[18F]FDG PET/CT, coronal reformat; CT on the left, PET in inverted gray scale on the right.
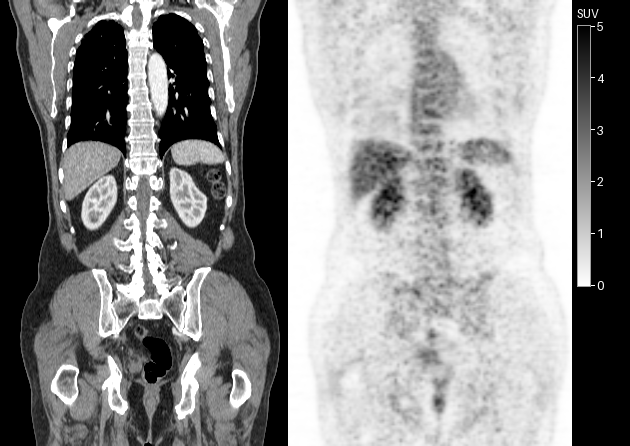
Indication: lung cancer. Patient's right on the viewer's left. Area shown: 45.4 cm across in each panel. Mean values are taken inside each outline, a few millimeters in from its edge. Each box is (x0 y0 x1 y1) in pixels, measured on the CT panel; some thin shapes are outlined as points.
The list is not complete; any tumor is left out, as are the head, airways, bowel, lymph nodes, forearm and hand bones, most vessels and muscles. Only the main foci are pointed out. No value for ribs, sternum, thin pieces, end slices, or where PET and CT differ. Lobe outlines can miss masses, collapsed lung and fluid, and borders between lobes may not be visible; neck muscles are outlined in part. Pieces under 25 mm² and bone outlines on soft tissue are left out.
The plane lies in the back part of the trunk.
Structures:
- Left kidney: (170 169 206 226); mean SUV 3.2, similar to the liver
- Right kidney: (82 176 115 228); mean SUV 3.4, similar to the liver
- Liver: (64 142 120 200); mean SUV 3.0
- Lower lobe of the left lung: (155 47 220 158); mean SUV 0.8, well below the liver
- Lower lobe of the right lung: (68 64 126 155); mean SUV 0.9, well below the liver
- Upper lobe of the left lung: (152 13 207 85); mean SUV 0.6, well below the liver
- Upper lobe of the right lung: (72 21 126 91); mean SUV 0.6, well below the liver
- Spleen: (171 141 223 166); mean SUV 2.3, below the liver
- Aorta: (148 54 167 115); mean SUV 2.0, below the liver
- Right paraspinal muscles: (113 0 125 3)
- Left gluteus maximus: (246 345 265 376) and (217 424 235 445)
- Right gluteus maximus: (35 322 64 368) and (74 427 81 438); mean SUV 0.6
- Left gluteus medius: (202 272 260 364); mean SUV 0.6
- Right gluteus medius: (52 270 97 336) and (54 352 65 361); mean SUV 0.6
- Left iliac bone: (182 266 209 340); mean SUV 1.5
- Left pelvic bone: (176 354 199 419); mean SUV 1.0
- Right iliac bone: (93 268 114 336); mean SUV 1.4
- Right pelvic bone: (102 356 126 413); mean SUV 0.9
- Sacrum: (111 287 185 333); mean SUV 1.4
- Right clavicle: (73 0 78 1)
- Left femur: (230 369 250 408); mean SUV 0.5
- Right femur: (51 364 77 406); mean SUV 0.4
- Left humerus: (220 0 236 6); mean SUV 0.6
- Left scapula: outline 194,0 218,0 222,6 231,7 231,14 224,30 224,35 228,37 228,81 231,84 232,111 229,110 225,100 224,62 218,22 212,12 204,6 200,8; mean SUV 1.0
- Right scapula: outline 71,4 73,4 74,9 72,18 65,21 58,28 53,39 52,78 56,111 52,117 52,32 48,25 48,19 52,15 57,19 62,19 69,14; mean SUV 1.1
- Vertebrae (parts of 18 levels): (130 0 142 3) and (154 0 161 5) and (140 4 152 12) and (122 6 131 16) and (117 13 131 25) and (141 13 150 31) and (127 32 149 46) and (127 49 147 61) and (127 62 145 76) and (127 75 147 91) and (129 90 149 106) and (127 107 153 121) and (127 124 156 138) and (129 141 156 156) and (129 157 157 173) and (131 176 137 188) and (150 176 156 188) and (127 197 136 209) and (149 197 161 211) and (123 212 140 241) and (146 212 167 244) and outline 132,232 135,243 140,242 142,247 138,263 132,246 130,248 118,248 113,243 113,238 125,242 and (153 232 161 246) and (146 244 154 263) and (148 253 166 278) and outline 131,255 133,255 137,264 142,262 140,266 142,268 140,280 134,269 129,273 117,267 117,264 128,266 and (153 272 179 289) and (117 274 142 291); mean SUV 2.3
- Right ribs: outline 107,13 116,13 117,18 101,18 100,20 94,21 93,23 90,23 88,25 94,17 100,17 101,15 106,15 and (124 32 127 38) and (75 34 81 42) and (69 47 74 55) and (68 62 72 72) and (66 79 71 89) and (66 97 70 110) and (66 116 69 126) and (63 139 65 151) and (126 159 127 166) and (59 169 62 183) and (126 178 129 188) and (60 201 65 211) and (70 227 73 231)
- Left ribs: (154 9 164 16) and (174 11 189 20) and (195 22 203 31) and (149 30 151 36) and (202 37 208 46) and (205 54 210 63) and (207 69 212 81) and (208 88 213 98) and (210 107 215 119) and (217 131 222 145) and (226 161 230 173) and (158 178 161 188) and (226 195 231 205) and (219 225 222 228)
Increased uptake in or close to the left kidney lies at (177 187 187 198) and (185 206 187 209); highest among them: peak above the display maximum of SUV 5. Increased uptake in or close to the right kidney lies at (94 189 103 200) and (97 212 99 216); highest among them: peak above the display maximum of SUV 5.